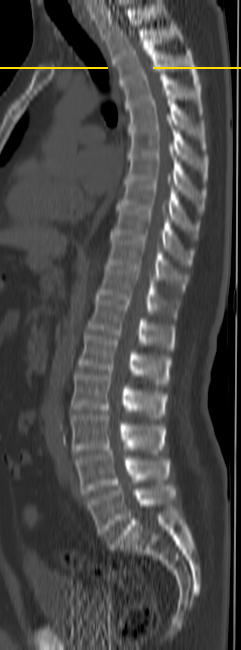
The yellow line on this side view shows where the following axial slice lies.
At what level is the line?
Level: T3.
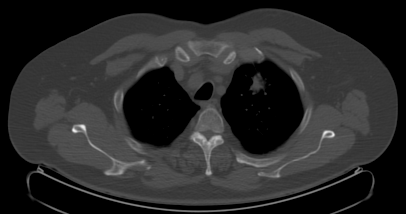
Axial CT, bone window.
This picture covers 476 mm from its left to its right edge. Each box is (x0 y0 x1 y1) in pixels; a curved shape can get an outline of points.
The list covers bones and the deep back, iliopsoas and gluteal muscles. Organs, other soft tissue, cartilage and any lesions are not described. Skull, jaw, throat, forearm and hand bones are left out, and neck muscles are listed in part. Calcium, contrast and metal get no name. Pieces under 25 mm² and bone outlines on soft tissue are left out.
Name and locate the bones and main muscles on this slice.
[{"structure": "T3 vertebra", "location": "(195 108 223 132) and outline 195,136 202,136 208,141 212,138 217,138 218,142 220,138 222,139 222,143 210,151 209,174 207,174 204,152 192,139"}, {"structure": "left 2nd rib", "location": "(290 70 303 89)"}, {"structure": "left 3rd rib", "location": "(300 107 311 132)"}, {"structure": "left 4th rib", "location": "(237 155 278 166)"}, {"structure": "right 1st rib", "location": "(137 58 160 77)"}, {"structure": "right 2nd rib", "location": "(114 90 122 111)"}, {"structure": "right 3rd rib", "location": "(123 135 144 153)"}, {"structure": "sternum", "location": "(184 40 232 57)"}, {"structure": "left clavicle", "location": "(224 51 235 63)"}, {"structure": "right clavicle", "location": "(175 46 189 61)"}, {"structure": "left scapula", "location": "outline 325,130 331,130 334,136 324,138 314,153 288,163 280,170 277,177 259,174 260,171 271,172 291,160 314,151 318,147"}, {"structure": "right scapula", "location": "outline 76,124 84,124 89,140 113,158 124,162 144,160 150,168 132,165 120,174 106,173 112,165 111,160 90,145 84,134 72,131"}, {"structure": "left deep back muscles", "location": "(212 148 233 171)"}, {"structure": "right deep back muscles", "location": "(175 146 203 173)"}]